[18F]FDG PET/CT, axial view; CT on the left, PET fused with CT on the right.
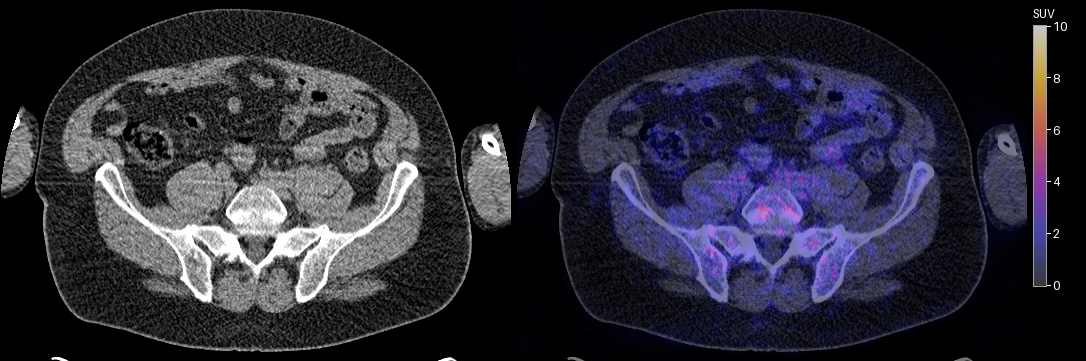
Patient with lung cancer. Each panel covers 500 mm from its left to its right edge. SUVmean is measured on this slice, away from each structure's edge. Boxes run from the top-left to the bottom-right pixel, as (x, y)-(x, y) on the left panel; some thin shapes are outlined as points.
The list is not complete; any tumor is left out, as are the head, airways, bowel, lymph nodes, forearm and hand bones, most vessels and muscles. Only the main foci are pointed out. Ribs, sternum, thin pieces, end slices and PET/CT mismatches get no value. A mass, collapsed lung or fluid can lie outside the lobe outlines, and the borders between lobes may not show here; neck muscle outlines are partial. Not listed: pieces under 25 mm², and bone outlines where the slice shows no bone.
The slice passes through the pelvis.
| Structure | Location | Uptake |
|---|---|---|
| left iliac artery | (264, 165)-(310, 186) | SUVmean 2.4 |
| right iliac artery | (217, 162)-(231, 178) | - |
| left iliac vein | (258, 174)-(291, 200) | SUVmean 2.1 |
| right iliac vein | (221, 179)-(236, 195) | - |
| left deep back muscles | (260, 268)-(291, 309) | SUVmean 0.9 |
| right deep back muscles | (215, 267)-(250, 309) | SUVmean 0.8 |
| left gluteus maximus | (329, 276)-(382, 298) | SUVmean 0.4 |
| right gluteus maximus | (141, 279)-(183, 297) | SUVmean 0.4 |
| left gluteus medius | (334, 187)-(422, 275) | SUVmean 0.7 |
| right gluteus medius | (95, 193)-(179, 273) | SUVmean 0.9 |
| left iliopsoas | (294, 167)-(391, 229) | SUVmean 1.1 |
| right iliopsoas | (135, 164)-(220, 226) | SUVmean 1.5 |
| left ilium | outline (401, 161) (413, 164) (417, 172) (399, 206) (384, 221) (341, 247) (328, 265) (323, 286) (308, 300) (297, 301) (295, 287) (300, 277) (300, 264) (308, 251) (320, 243) (324, 227) (332, 233) (348, 233) (365, 227) (376, 218) (388, 201) (395, 168) | SUVmean 1.9 |
| right ilium | outline (106, 162) (116, 165) (126, 197) (144, 218) (171, 230) (190, 227) (194, 244) (210, 258) (213, 287) (210, 301) (195, 297) (191, 288) (181, 280) (183, 267) (171, 244) (124, 210) (97, 180) (95, 174) | SUVmean 1.7 |
| sacrum | outline (192, 225) (217, 225) (232, 233) (236, 233) (237, 228) (266, 231) (277, 228) (284, 233) (297, 227) (322, 230) (317, 240) (294, 257) (277, 255) (267, 266) (264, 264) (255, 278) (251, 267) (241, 263) (239, 258) (229, 258) (228, 253) (215, 255) (207, 244) (192, 235) | SUVmean 2.0 |
| vertebra | (226, 187)-(287, 221) | SUVmean 2.5 |